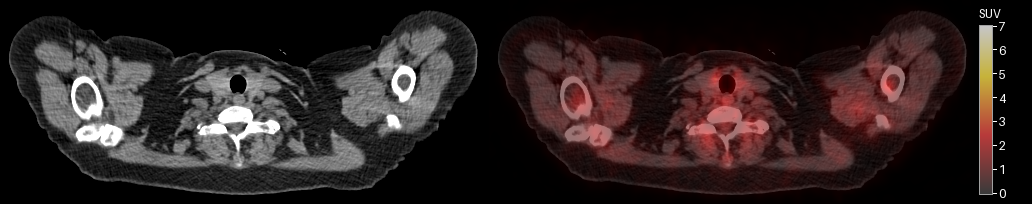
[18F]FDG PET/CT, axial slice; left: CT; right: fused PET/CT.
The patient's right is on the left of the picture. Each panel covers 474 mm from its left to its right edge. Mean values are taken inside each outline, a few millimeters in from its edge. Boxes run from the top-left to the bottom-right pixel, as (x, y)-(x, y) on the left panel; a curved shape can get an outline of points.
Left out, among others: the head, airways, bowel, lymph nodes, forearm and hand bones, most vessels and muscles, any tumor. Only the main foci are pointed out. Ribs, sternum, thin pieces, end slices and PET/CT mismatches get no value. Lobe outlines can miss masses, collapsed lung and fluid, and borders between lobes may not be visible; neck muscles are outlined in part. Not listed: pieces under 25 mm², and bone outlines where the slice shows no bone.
The slice passes through the lower neck.
Anatomy and uptake:
- Left thyroid lobe: (247, 77)-(261, 99)
- Right thyroid lobe: (209, 76)-(229, 97); SUVmean 1.4
- Left deep back muscles (part): (246, 135)-(274, 162); SUVmean 1.2
- Right deep back muscles (part): (201, 137)-(229, 160); SUVmean 1.4
- Right clavicle: (100, 124)-(123, 144); SUVmean 1.5
- Left humerus: (392, 65)-(414, 102); SUVmean 1.4
- Right humerus: (72, 76)-(103, 121); SUVmean 1.3
- Left scapula: (387, 116)-(400, 129)
- Right scapula: (77, 120)-(104, 141); SUVmean 0.9
- Vertebrae (parts of two levels): (219, 106)-(251, 122) and outline (255, 121) (268, 123) (274, 133) (258, 130) (249, 131) (245, 136) (238, 138) (238, 147) (236, 147) (232, 135) (237, 137) (239, 134) (243, 134) (247, 124) and (201, 124)-(225, 134)
- Left rib: (266, 121)-(278, 128)